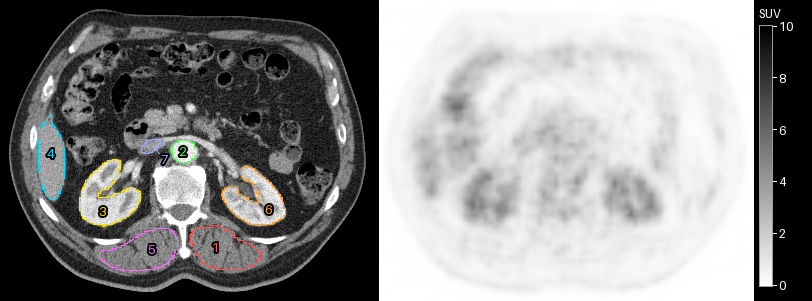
PET/CT with FDG, transverse slice; left: CT; right: PET, darker meaning more uptake.
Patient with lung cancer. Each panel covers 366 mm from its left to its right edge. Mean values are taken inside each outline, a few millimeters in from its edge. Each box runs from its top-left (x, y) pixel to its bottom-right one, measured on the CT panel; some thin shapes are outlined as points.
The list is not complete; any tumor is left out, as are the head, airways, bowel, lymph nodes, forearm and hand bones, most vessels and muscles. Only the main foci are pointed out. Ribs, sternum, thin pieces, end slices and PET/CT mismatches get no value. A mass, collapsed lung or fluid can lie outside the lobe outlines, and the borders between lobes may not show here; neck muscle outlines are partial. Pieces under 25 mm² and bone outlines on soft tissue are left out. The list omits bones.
Abdominal level.
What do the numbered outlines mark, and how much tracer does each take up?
1: left deep back muscles, SUVmean about 0.7
2: aorta, SUVmean about 2.1, below the liver
3: right kidney, SUVmean about 3.5, above the liver
4: liver, SUVmean about 2.6
5: right deep back muscles, SUVmean about 0.8
6: left kidney, SUVmean about 3.4, above the liver
7: inferior vena cava
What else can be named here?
Pancreas: (144, 110) to (181, 133); SUVmean about 1.8, below the liver
Right psoas: (150, 199) to (155, 207)
On PET there is increased uptake at (250, 209) to (254, 216) and (268, 200) to (273, 207), in or next to the left kidney (highest among them: peak SUV 4.9 in this picture). On PET there is increased uptake at (89, 191) to (104, 210), (98, 175) to (110, 184) and (117, 202) to (125, 213), in or next to the right kidney (brightest of these: peak SUV 5.3 in this picture).
Further areas of uptake in the abdomen or pelvis: (70, 100) to (84, 113); peak SUV 5.8 in this picture.